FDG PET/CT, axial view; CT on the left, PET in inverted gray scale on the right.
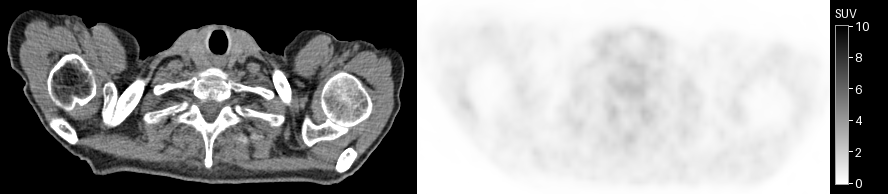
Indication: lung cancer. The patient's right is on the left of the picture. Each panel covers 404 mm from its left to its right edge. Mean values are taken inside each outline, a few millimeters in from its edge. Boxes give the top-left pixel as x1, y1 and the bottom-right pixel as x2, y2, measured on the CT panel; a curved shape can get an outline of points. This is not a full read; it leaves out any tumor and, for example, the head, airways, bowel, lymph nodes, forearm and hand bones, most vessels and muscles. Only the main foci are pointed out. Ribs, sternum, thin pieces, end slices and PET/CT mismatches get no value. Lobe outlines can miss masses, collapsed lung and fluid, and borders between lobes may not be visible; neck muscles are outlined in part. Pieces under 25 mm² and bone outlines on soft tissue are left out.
Lower neck and top of the chest.
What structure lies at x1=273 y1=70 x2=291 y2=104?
Left clavicle, SUVmean 0.6.
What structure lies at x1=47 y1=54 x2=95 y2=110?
Right humerus, SUVmean 0.3.
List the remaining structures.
Vertebrae (parts of three levels): x1=200 y1=68 x2=226 y2=78 and x1=194 y1=80 x2=229 y2=99 and outline 192,106 199,109 206,123 213,123 226,106 242,120 217,132 211,143 211,165 206,165 203,132 188,122 174,121; SUVmean 2.1
Left deep back muscles: x1=215 y1=129 x2=243 y2=161; SUVmean 1.0
Right ribs: x1=154 y1=79 x2=193 y2=95 and outline 184,103 186,103 186,106 183,109 174,111 159,121 149,122 144,119 149,112 162,111
Right scapula: x1=100 y1=85 x2=117 y2=126 and x1=51 y1=117 x2=76 y2=143; SUVmean 0.7
Left ribs: x1=231 y1=83 x2=273 y2=98 and outline 234,107 280,116 283,119 280,124 272,125 258,116 242,115
Right thyroid lobe: x1=191 y1=43 x2=204 y2=60
Left scapula: x1=302 y1=118 x2=348 y2=145 and x1=336 y1=148 x2=356 y2=171; SUVmean 0.6
Right clavicle: x1=109 y1=80 x2=143 y2=126; SUVmean 0.6
Left thyroid lobe: x1=229 y1=44 x2=241 y2=63
Right deep back muscles: x1=174 y1=126 x2=202 y2=158; SUVmean 1.2
Left humerus: x1=321 y1=73 x2=371 y2=128; SUVmean 0.3